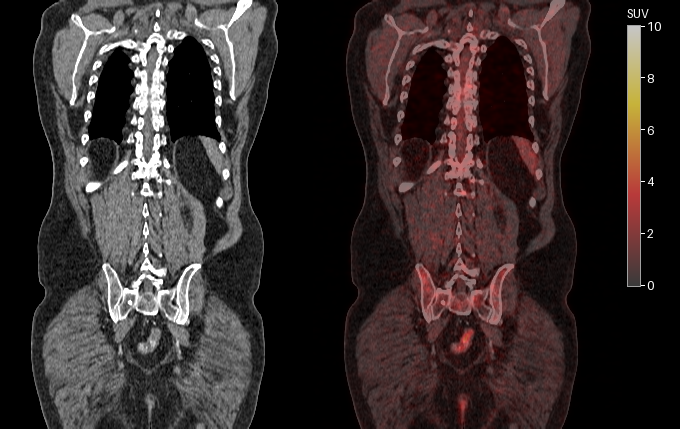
[18F]FDG PET/CT, coronal reformat; left: CT; right: fused PET/CT.
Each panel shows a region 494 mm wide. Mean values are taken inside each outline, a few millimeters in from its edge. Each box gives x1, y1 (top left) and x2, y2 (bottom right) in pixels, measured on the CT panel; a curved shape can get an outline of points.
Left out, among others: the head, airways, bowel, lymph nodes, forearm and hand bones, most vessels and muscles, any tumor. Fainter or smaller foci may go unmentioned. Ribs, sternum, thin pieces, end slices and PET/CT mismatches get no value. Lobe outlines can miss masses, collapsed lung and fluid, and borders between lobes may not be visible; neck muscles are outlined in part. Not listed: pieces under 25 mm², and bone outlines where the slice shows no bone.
The plane lies in the back part of the trunk.
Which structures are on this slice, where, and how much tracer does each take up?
Left lower lobe, x1=166 y1=37 x2=219 y2=140, SUVmean 0.6. The right lower lobe is at x1=89 y1=54 x2=132 y2=141, SUVmean 0.6. Right upper lobe: x1=112 y1=51 x2=121 y2=55. Spleen x1=202 y1=139 x2=221 y2=171: SUVmean 1.8. Left deep back muscles, x1=150 y1=185 x2=194 y2=269 and x1=159 y1=7 x2=176 y2=35, SUVmean 0.9. The right deep back muscles are at x1=93 y1=172 x2=141 y2=280 and x1=132 y1=11 x2=153 y2=40, SUVmean 0.9. The left gluteus maximus is at x1=177 y1=296 x2=249 y2=428, SUVmean 0.7. Right gluteus maximus x1=46 y1=285 x2=122 y2=426: SUVmean 0.7. Left gluteus medius, x1=189 y1=272 x2=208 y2=310, SUVmean 0.8. Right gluteus medius at x1=96 y1=272 x2=105 y2=289. Left ilium, x1=176 y1=264 x2=199 y2=323, SUVmean 1.8. The right ilium is at x1=102 y1=264 x2=122 y2=321, SUVmean 2.0. Sacrum x1=117 y1=274 x2=177 y2=321 and x1=150 y1=281 x2=162 y2=287: SUVmean 1.6. Left scapula, outline 239,0 251,0 251,3 237,20 234,20 227,28 227,38 231,43 233,56 232,98 230,95 232,81 231,54 225,34 221,27 216,27 215,29 209,27 206,29 195,25 194,21 196,19 204,26 227,24 231,20, SUVmean 1.1. Right scapula at outline 72,15 77,15 83,27 90,32 110,30 113,26 114,29 111,33 101,31 96,35 92,33 87,37 75,69 75,98 71,104 73,71 85,38 82,28 78,27 72,20. The vertebrae (parts of 16 levels) are at x1=156 y1=9 x2=158 y2=16 and x1=154 y1=24 x2=158 y2=31 and x1=167 y1=30 x2=175 y2=38 and x1=147 y1=34 x2=164 y2=44 and x1=135 y1=41 x2=149 y2=55 and x1=156 y1=45 x2=166 y2=55 and x1=140 y1=56 x2=145 y2=65 and x1=156 y1=56 x2=160 y2=68 and x1=140 y1=71 x2=145 y2=87 and x1=152 y1=73 x2=160 y2=87 and x1=139 y1=88 x2=147 y2=102 and x1=150 y1=88 x2=160 y2=102 and x1=139 y1=103 x2=146 y2=113 and x1=151 y1=103 x2=158 y2=119 and x1=138 y1=118 x2=143 y2=128 and x1=153 y1=120 x2=158 y2=130 and x1=135 y1=133 x2=141 y2=156 and x1=153 y1=135 x2=158 y2=156 and x1=131 y1=155 x2=160 y2=177 and x1=131 y1=172 x2=136 y2=179 and x1=156 y1=174 x2=160 y2=181 and x1=167 y1=180 x2=169 y2=183 and x1=140 y1=184 x2=151 y2=194 and x1=158 y1=191 x2=160 y2=198 and x1=142 y1=204 x2=147 y2=216 and x1=142 y1=223 x2=147 y2=237 and x1=144 y1=244 x2=147 y2=256 and x1=140 y1=259 x2=161 y2=274, SUVmean 1.7. Right ribs: x1=100 y1=39 x2=135 y2=53 and x1=132 y1=54 x2=138 y2=63 and x1=93 y1=62 x2=100 y2=70 and x1=134 y1=67 x2=139 y2=76 and x1=89 y1=75 x2=96 y2=85 and x1=135 y1=84 x2=139 y2=95 and x1=87 y1=92 x2=94 y2=102 and x1=133 y1=97 x2=138 y2=110 and x1=84 y1=111 x2=90 y2=121 and x1=131 y1=114 x2=136 y2=125 and x1=82 y1=135 x2=88 y2=143 and x1=127 y1=135 x2=133 y2=141 and x1=81 y1=157 x2=87 y2=166 and x1=114 y1=161 x2=127 y2=173 and x1=86 y1=182 x2=100 y2=190. Left ribs at x1=175 y1=32 x2=185 y2=38 and x1=202 y1=39 x2=212 y2=48 and x1=167 y1=45 x2=172 y2=51 and x1=210 y1=54 x2=216 y2=63 and x1=162 y1=58 x2=166 y2=65 and x1=213 y1=67 x2=219 y2=74 and x1=160 y1=71 x2=163 y2=80 and x1=214 y1=81 x2=219 y2=89 and x1=160 y1=86 x2=162 y2=95 and x1=215 y1=96 x2=219 y2=106 and x1=160 y1=99 x2=163 y2=108 and x1=216 y1=116 x2=219 y2=126 and x1=159 y1=116 x2=163 y2=126 and x1=161 y1=135 x2=165 y2=143 and x1=219 y1=142 x2=224 y2=151 and x1=163 y1=159 x2=169 y2=168 and x1=222 y1=169 x2=228 y2=177 and x1=216 y1=197 x2=221 y2=205.